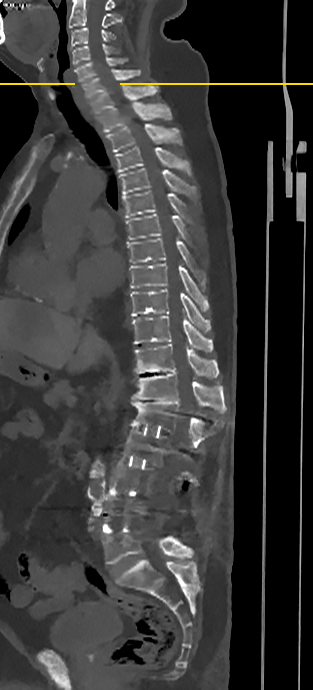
The yellow line on this side view shows where the following axial slice lies.
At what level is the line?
The slice is at C6.
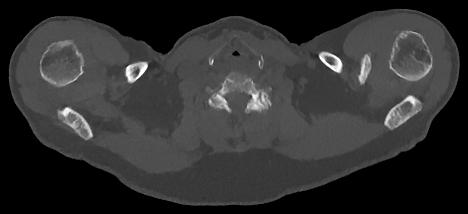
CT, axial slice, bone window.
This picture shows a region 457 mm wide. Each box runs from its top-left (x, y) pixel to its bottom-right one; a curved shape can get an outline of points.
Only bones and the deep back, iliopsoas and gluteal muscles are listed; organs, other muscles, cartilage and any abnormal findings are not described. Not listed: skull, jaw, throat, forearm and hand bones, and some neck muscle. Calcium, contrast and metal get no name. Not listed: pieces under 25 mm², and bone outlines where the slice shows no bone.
Structures:
C6 vertebra: (209, 74) to (269, 96) and (252, 106) to (265, 113)
Part of C7: (249, 94) to (271, 110) and (209, 96) to (229, 112)
Left clavicle: (316, 48) to (340, 70)
Right clavicle: (127, 59) to (149, 81)
Left humerus: (387, 30) to (434, 84)
Right humerus: (38, 36) to (83, 90)
Left scapula: (355, 48) to (391, 89) and (382, 97) to (418, 132)
Right scapula: (81, 62) to (117, 95) and (63, 110) to (94, 142)
Left deep back muscles (part): (245, 115) to (273, 144)
Right deep back muscles (part): (200, 114) to (230, 144)